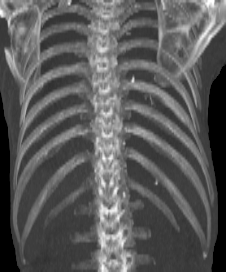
CT, coronal projection of the back half of the rib cage (maximum intensity).
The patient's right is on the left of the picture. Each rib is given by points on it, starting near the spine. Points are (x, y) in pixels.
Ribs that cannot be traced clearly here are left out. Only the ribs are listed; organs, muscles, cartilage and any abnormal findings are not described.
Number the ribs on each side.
Right 4th rib: (80, 9)
Right 5th rib: (77, 26) (55, 29)
Right 6th rib: (74, 47) (53, 51)
Right 7th rib: (74, 69) (54, 74)
Right 8th rib: (76, 88) (56, 95) (36, 110)
Right 9th rib: (78, 109) (58, 118) (37, 134)
Right 10th rib: (79, 130) (58, 142) (37, 159)
Right 11th rib: (79, 157) (59, 175) (40, 201)
Right 12th rib: (80, 189) (61, 205)
Left 4th rib: (140, 6)
Left 5th rib: (135, 23) (156, 23)
Left 6th rib: (133, 43) (153, 45)
Left 7th rib: (132, 64) (153, 68) (176, 86)
Left 8th rib: (134, 85) (156, 92) (178, 110)
Left 9th rib: (136, 106) (158, 118) (179, 134)
Left 10th rib: (137, 130) (158, 143) (179, 159)
Left 11th rib: (137, 156) (158, 174) (182, 203)
Left 12th rib: (139, 187) (161, 205)